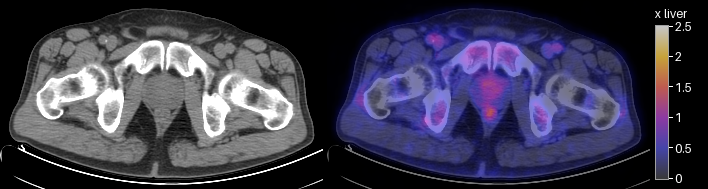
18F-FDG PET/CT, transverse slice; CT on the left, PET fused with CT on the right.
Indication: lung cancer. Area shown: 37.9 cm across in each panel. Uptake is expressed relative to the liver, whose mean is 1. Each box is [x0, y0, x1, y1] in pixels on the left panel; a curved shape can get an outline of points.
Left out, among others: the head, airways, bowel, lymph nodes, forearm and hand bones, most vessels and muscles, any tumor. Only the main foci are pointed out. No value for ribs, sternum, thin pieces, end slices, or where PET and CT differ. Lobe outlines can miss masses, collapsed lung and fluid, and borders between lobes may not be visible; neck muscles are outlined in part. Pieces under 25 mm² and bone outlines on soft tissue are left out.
Pelvic level.
Outlined structures:
Left femoral artery: [225, 43, 234, 52]
Right femoral artery: [98, 35, 106, 43]
Left femoral vein: [213, 44, 225, 57]
Right femoral vein: [106, 36, 116, 49]
Left gluteus maximus: [171, 125, 302, 166]; about 0.2 x liver
Right gluteus maximus: [20, 113, 143, 162]; about 0.3 x liver
Left iliopsoas muscle: [235, 49, 262, 80]; about 0.2 x liver
Right iliopsoas muscle: [73, 41, 98, 60]; about 0.3 x liver
Left pubis: [166, 42, 208, 80]; about 0.7 x liver
Left ischium: [202, 92, 229, 136]; about 0.6 x liver
Right ischium: [97, 87, 123, 132]; about 0.7 x liver
Right pubis: [123, 41, 163, 73]; about 0.8 x liver
Right acetabulum: [115, 66, 120, 81]
Left femur: [218, 72, 292, 129]; about 0.2 x liver
Right femur: [37, 63, 108, 118]; about 0.3 x liver